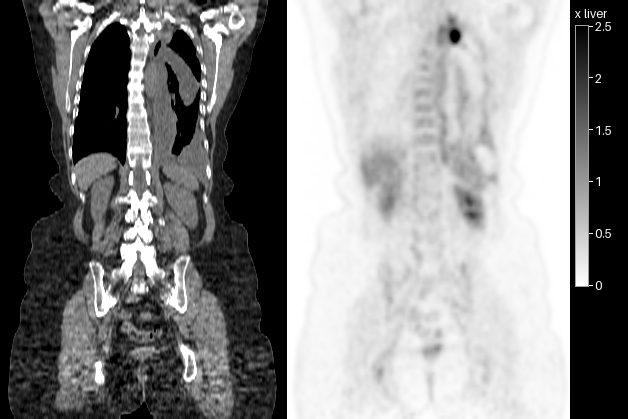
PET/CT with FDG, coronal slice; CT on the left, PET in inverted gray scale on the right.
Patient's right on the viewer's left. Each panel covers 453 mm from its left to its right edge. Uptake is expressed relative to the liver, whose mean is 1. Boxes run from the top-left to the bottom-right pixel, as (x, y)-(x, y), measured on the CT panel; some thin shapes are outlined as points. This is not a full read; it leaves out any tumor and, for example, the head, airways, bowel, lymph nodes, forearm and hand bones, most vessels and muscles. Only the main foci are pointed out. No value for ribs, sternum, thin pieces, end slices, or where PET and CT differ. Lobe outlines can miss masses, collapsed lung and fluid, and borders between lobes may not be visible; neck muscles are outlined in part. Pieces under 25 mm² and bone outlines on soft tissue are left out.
The plane lies in the back part of the trunk.
Left kidney (165, 181)-(197, 227): mean uptake 1.3 times the liver's. The right kidney is at (91, 178)-(112, 218). Liver (76, 153)-(115, 190): mean uptake on this slice 1.0 times the whole liver's mean. Left lower lobe, (173, 100)-(196, 155) and (167, 66)-(177, 93), mean uptake 0.5 times the liver's. Right lower lobe (72, 59)-(128, 162): mean uptake 0.3 times the liver's. Left upper lobe (170, 31)-(199, 80) and (195, 91)-(198, 108) and (156, 44)-(160, 49): mean uptake 0.3 times the liver's. The right upper lobe is at (83, 25)-(130, 80), mean uptake 0.2 times the liver's. Spleen (163, 163)-(198, 190): mean uptake 0.9 times the liver's. Aorta (145, 63)-(169, 112): mean uptake 0.7 times the liver's. The left deep back muscles are at (146, 0)-(162, 18) and (154, 228)-(166, 246), mean uptake 0.5 times the liver's. Right deep back muscles, (124, 0)-(138, 18) and outline (118, 219) (120, 222) (123, 222) (126, 227) (124, 230) (120, 231) (120, 234) (118, 235) (120, 243) (118, 243) (113, 252) (111, 252) (111, 247) (113, 246) (113, 241) (116, 237) (116, 222), mean uptake 0.4 times the liver's. Left gluteus maximus (193, 291)-(229, 415): mean uptake 0.2 times the liver's. The right gluteus maximus is at (59, 291)-(95, 409), mean uptake 0.3 times the liver's. Left gluteus medius, (186, 266)-(202, 315), mean uptake 0.2 times the liver's. Right gluteus medius, (83, 272)-(93, 312), mean uptake 0.3 times the liver's. Left psoas at (155, 181)-(158, 183). Left ilium, (170, 256)-(189, 312), mean uptake 0.5 times the liver's. Left ischium, (178, 341)-(196, 380), mean uptake 0.3 times the liver's. Right ilium, (89, 263)-(111, 315), mean uptake 0.5 times the liver's. Right ischium at (95, 363)-(103, 384). Sacrum (106, 266)-(131, 305) and (146, 266)-(172, 302) and (131, 281)-(147, 293): mean uptake 0.4 times the liver's. Left clavicle: (201, 9)-(221, 21). Right clavicle: (74, 0)-(93, 12). Left humerus (227, 13)-(243, 30): mean uptake 0.1 times the liver's. Left scapula, outline (217, 22) (222, 22) (222, 24) (226, 28) (226, 33) (222, 33) (221, 34) (222, 40) (221, 41) (221, 46) (218, 53) (218, 68) (217, 69) (217, 77) (215, 81) (215, 99) (212, 108) (210, 109) (210, 112) (208, 112) (208, 106) (209, 103) (211, 102) (211, 97) (213, 96) (214, 81) (216, 74) (216, 44) (214, 43) (213, 40) (210, 40) (210, 38) (207, 37) (207, 34) (205, 33) (204, 28) (205, 25) (208, 25) (209, 28) (214, 28) (215, 25) (217, 24) and (224, 6)-(237, 15), mean uptake 0.3 times the liver's. The right scapula is at outline (86, 16) (90, 16) (90, 27) (79, 34) (71, 50) (71, 71) (70, 80) (68, 81) (69, 108) (67, 108) (66, 94) (71, 52) (71, 31) (72, 28) (76, 27) (74, 24) (75, 19) (83, 22) and (54, 0)-(73, 12), mean uptake 0.3 times the liver's. Vertebrae (parts of 18 levels) (140, 0)-(144, 2) and (140, 6)-(144, 15) and (156, 9)-(161, 15) and (137, 16)-(147, 24) and (126, 19)-(139, 30) and (145, 22)-(153, 30) and (131, 34)-(148, 52) and (132, 50)-(145, 62) and (129, 63)-(142, 74) and (129, 75)-(142, 87) and (129, 91)-(142, 99) and (129, 100)-(144, 115) and (128, 116)-(147, 130) and (128, 134)-(150, 149) and (127, 150)-(150, 168) and (129, 172)-(132, 183) and (146, 172)-(150, 183) and outline (129, 191) (134, 191) (138, 203) (142, 202) (146, 191) (149, 191) (151, 197) (155, 197) (155, 202) (152, 202) (147, 208) (145, 206) (144, 221) (142, 209) (139, 205) (136, 206) (136, 218) (132, 218) (130, 212) (131, 203) (124, 202) (123, 199) (120, 202) (116, 202) (120, 197) (126, 197) and (125, 209)-(128, 221) and outline (148, 209) (152, 221) (146, 225) (147, 240) (143, 240) (140, 237) (138, 230) (134, 237) (127, 237) (130, 228) (135, 227) (137, 219) (144, 227) and (159, 219)-(164, 224) and (150, 231)-(152, 240) and (123, 238)-(150, 259) and (121, 247)-(135, 265) and (142, 247)-(155, 268): mean uptake 0.7 times the liver's. The right ribs are at (97, 13)-(117, 33) and (121, 19)-(126, 24) and (128, 31)-(131, 37) and (85, 47)-(89, 58) and (80, 66)-(83, 74) and (77, 81)-(80, 90) and (75, 97)-(78, 102) and (73, 109)-(77, 118) and (70, 125)-(73, 137) and (69, 147)-(71, 158) and (72, 172)-(74, 183) and (80, 194)-(83, 199). Left ribs: (165, 13)-(174, 21) and (156, 22)-(161, 30) and (182, 25)-(193, 37) and (148, 34)-(153, 40) and (197, 47)-(202, 55) and (201, 63)-(204, 71) and (202, 78)-(205, 87) and (201, 91)-(204, 99) and (200, 106)-(204, 115) and (200, 119)-(203, 130) and (205, 141)-(207, 149) and (207, 166)-(210, 177) and (203, 194)-(206, 202).
A focus of increased uptake lies in the chest, left of the midline, next to the left upper lobe and a left rib, at (160, 19)-(173, 43); peak over 2.5 x liver, where the scale ends.